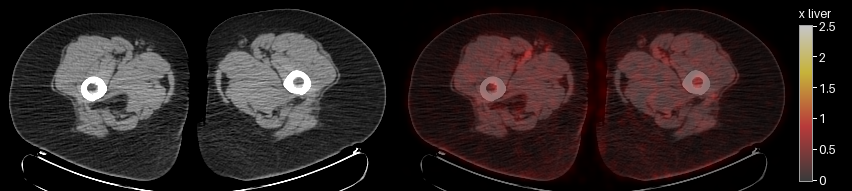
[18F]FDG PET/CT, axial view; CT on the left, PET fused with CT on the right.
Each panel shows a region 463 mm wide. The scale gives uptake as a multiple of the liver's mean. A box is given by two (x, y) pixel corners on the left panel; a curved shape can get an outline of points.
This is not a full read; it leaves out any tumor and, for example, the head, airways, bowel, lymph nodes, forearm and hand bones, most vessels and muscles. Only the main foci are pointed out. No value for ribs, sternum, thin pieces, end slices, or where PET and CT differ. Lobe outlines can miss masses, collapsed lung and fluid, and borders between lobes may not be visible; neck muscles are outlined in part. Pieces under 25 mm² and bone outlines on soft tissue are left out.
Upper thighs.
Left gluteus maximus, (281, 102)-(315, 135), mean uptake 0.2 times the liver's. The right gluteus maximus is at (79, 111)-(103, 132), mean uptake 0.3 times the liver's. The left femur is at (284, 70)-(310, 94), mean uptake 0.4 times the liver's. Right femur, (81, 76)-(106, 100), mean uptake 0.4 times the liver's.